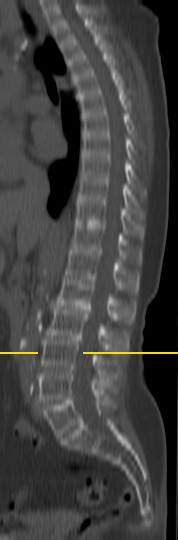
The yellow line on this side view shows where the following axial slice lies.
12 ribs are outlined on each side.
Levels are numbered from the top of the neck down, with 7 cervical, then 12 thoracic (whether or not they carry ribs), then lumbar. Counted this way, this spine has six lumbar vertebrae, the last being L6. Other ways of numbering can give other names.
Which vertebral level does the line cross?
The line runs through the body of L4.
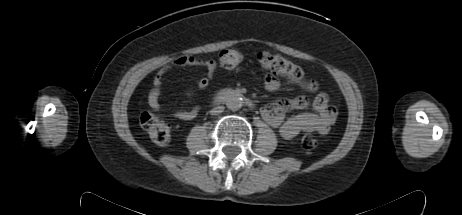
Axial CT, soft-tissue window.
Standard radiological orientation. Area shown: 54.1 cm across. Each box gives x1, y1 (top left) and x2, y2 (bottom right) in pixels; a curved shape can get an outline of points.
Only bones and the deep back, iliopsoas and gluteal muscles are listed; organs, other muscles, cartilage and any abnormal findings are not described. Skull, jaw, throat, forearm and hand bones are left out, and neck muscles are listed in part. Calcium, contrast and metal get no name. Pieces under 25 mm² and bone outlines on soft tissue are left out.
[{"structure": "part of L3", "location": "x1=225 y1=173 x2=231 y2=188 and x1=233 y1=160 x2=242 y2=168 and x1=215 y1=160 x2=224 y2=168"}, {"structure": "L4 vertebra", "location": "x1=197 y1=116 x2=268 y2=168"}, {"structure": "left deep back muscles", "location": "x1=235 y1=163 x2=281 y2=194"}, {"structure": "right deep back muscles", "location": "x1=174 y1=162 x2=222 y2=191"}, {"structure": "left psoas", "location": "x1=255 y1=120 x2=275 y2=154"}, {"structure": "right psoas", "location": "x1=187 y1=124 x2=207 y2=152"}]